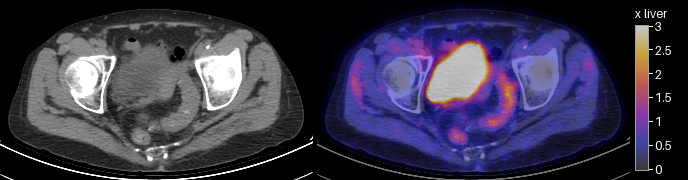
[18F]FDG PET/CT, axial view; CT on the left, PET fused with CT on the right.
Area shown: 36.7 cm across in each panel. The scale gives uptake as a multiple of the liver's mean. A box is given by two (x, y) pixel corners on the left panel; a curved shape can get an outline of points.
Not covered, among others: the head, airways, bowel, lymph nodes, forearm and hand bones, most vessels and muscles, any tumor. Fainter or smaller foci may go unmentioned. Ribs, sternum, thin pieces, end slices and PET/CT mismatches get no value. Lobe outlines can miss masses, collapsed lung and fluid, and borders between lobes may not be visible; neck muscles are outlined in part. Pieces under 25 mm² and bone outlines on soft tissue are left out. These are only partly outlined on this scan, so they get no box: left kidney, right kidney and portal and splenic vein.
Pelvic level.
[{"structure": "urinary bladder", "location": "(113, 47)-(174, 95)", "uptake": "peak above 3 times the liver's mean, the top of the scale"}, {"structure": "left external iliac or femoral artery", "location": "(204, 40)-(211, 47)"}, {"structure": "right external iliac or femoral artery", "location": "(89, 38)-(96, 44)"}, {"structure": "left external iliac or femoral vein", "location": "(194, 43)-(205, 55)"}, {"structure": "right external iliac or femoral vein", "location": "(96, 40)-(106, 50)"}, {"structure": "left gluteus maximus", "location": "outline (275, 97) (277, 111) (270, 123) (237, 133) (208, 149) (180, 151) (194, 138) (226, 119) (254, 109)", "uptake": "mean uptake 0.5 times the liver's"}, {"structure": "right gluteus maximus", "location": "outline (34, 107) (45, 114) (80, 121) (108, 134) (132, 151) (137, 159) (130, 160) (77, 139) (38, 128) (30, 118)", "uptake": "mean uptake 0.6 times the liver's"}, {"structure": "left gluteus medius", "location": "(247, 54)-(277, 106)", "uptake": "mean uptake 0.7 times the liver's"}, {"structure": "right gluteus medius", "location": "(30, 64)-(53, 111)", "uptake": "mean uptake 1.1 times the liver's"}, {"structure": "left gluteus minimus", "location": "(234, 51)-(260, 104)", "uptake": "mean uptake 0.6 times the liver's"}, {"structure": "right gluteus minimus", "location": "(47, 76)-(72, 106)"}, {"structure": "left iliopsoas", "location": "(207, 33)-(246, 54)", "uptake": "mean uptake 0.7 times the liver's"}, {"structure": "right iliopsoas", "location": "(65, 37)-(97, 54)", "uptake": "mean uptake 0.8 times the liver's"}, {"structure": "left ilium and acetabulum", "location": "(195, 50)-(241, 109)", "uptake": "mean uptake 0.4 times the liver's"}, {"structure": "right ilium and acetabulum", "location": "(72, 55)-(115, 113)", "uptake": "mean uptake 0.6 times the liver's"}, {"structure": "coccyx or lowest sacrum", "location": "outline (173, 142) (178, 144) (167, 149) (165, 157) (162, 153) (155, 154) (150, 160) (145, 153) (136, 150) (138, 148) (165, 146)"}, {"structure": "left femur", "location": "(212, 65)-(233, 85)"}, {"structure": "right femur", "location": "(65, 59)-(97, 92)", "uptake": "mean uptake 0.3 times the liver's"}]